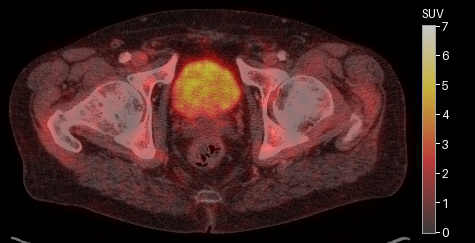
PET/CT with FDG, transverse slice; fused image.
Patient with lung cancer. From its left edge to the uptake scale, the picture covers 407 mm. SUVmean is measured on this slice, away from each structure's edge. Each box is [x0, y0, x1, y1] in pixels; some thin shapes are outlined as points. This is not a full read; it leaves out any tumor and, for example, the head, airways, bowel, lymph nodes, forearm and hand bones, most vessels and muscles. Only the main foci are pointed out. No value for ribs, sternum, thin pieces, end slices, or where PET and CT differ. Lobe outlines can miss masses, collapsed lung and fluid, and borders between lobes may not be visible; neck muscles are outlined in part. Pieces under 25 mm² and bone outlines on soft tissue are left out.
Pelvis.
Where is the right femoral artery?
At [119, 52, 129, 62].
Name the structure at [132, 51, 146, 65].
Right femoral vein.
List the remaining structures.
Left pelvic bone around the acetabulum: outline 236,58 258,69 286,72 289,79 285,85 276,86 271,91 268,108 284,124 305,135 305,142 259,159 264,140 263,107 258,92 241,79; mean SUV 1.6
Right pelvic bone around the acetabulum: outline 175,54 174,76 168,83 159,85 151,95 154,156 144,160 115,140 115,135 135,125 143,110 138,94 127,83 127,77 163,66; mean SUV 1.6
Left femoral artery: [278, 51, 286, 59]
Left iliopsoas muscle: [296, 51, 329, 71]; mean SUV 1.2
Left femur: [272, 74, 337, 133] and [339, 111, 362, 145]; mean SUV 0.8
Bladder: [173, 60, 238, 115]; SUV up to 5.2 here
Right iliopsoas muscle: [84, 58, 114, 77]; mean SUV 0.9
Right femur: [47, 80, 143, 152]; mean SUV 1.0
Right gluteus medius: [38, 106, 46, 123]
Right gluteus maximus: [59, 154, 183, 213]; mean SUV 0.7
Coccyx or lowest sacrum: [196, 189, 220, 202]
Left gluteus maximus: [236, 144, 374, 210]; mean SUV 0.6
Left femoral vein: [264, 52, 277, 63]
Increased uptake in or close to the bladder lies at [182, 63, 236, 102]; SUV up to 5.2 here.